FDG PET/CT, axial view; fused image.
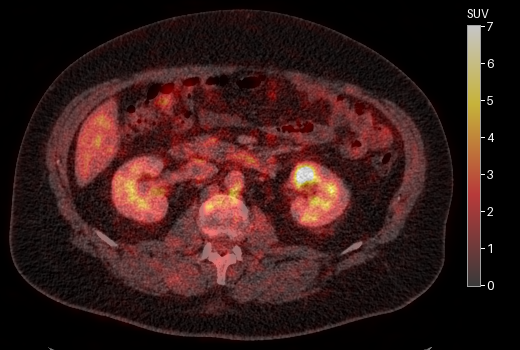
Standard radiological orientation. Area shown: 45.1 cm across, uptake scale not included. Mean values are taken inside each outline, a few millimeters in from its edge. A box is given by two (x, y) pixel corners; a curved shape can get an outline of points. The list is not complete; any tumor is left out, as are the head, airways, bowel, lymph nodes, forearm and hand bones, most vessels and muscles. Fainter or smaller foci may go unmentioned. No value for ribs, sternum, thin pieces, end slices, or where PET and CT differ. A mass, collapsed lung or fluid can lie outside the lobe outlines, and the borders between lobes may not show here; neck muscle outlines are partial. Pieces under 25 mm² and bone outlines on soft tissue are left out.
Abdominal level.
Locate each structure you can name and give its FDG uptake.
On this slice:
- Left kidney: (288, 161)-(349, 226); mean SUV 3.6
- Right kidney: (111, 157)-(167, 222); mean SUV 2.9
- Liver: (75, 98)-(120, 185); mean SUV 2.5
- Pancreas: (193, 135)-(237, 159); mean SUV 1.5
- Aorta: (224, 171)-(244, 190); mean SUV 2.5
- IVC: (187, 160)-(217, 179); mean SUV 1.7
- Left paraspinal muscles: (228, 258)-(309, 299); mean SUV 0.7
- Right paraspinal muscles: (124, 257)-(214, 293); mean SUV 1.0
- Left psoas muscle: (250, 207)-(275, 246); mean SUV 1.4
- Right psoas muscle: (170, 207)-(195, 245); mean SUV 0.9
- Vertebrae (parts of two levels): (199, 196)-(247, 222) and (203, 228)-(236, 236) and (199, 243)-(210, 259) and (233, 246)-(242, 261) and (208, 252)-(235, 284); mean SUV 2.9
- Right rib: (95, 231)-(115, 245)
- Left rib: (342, 241)-(361, 253)
On PET there is increased uptake at (295, 165)-(316, 186), (311, 198)-(327, 207) and (328, 185)-(334, 194), in or next to the left kidney (brightest of these: peak above the display maximum of SUV 7). On PET there is increased uptake at (128, 184)-(133, 199), in or next to the right kidney (SUV up to 4.7 here).